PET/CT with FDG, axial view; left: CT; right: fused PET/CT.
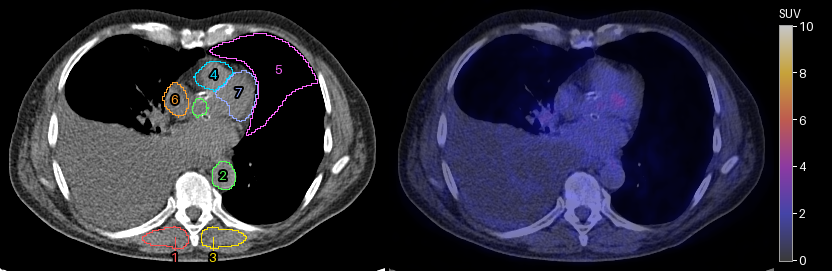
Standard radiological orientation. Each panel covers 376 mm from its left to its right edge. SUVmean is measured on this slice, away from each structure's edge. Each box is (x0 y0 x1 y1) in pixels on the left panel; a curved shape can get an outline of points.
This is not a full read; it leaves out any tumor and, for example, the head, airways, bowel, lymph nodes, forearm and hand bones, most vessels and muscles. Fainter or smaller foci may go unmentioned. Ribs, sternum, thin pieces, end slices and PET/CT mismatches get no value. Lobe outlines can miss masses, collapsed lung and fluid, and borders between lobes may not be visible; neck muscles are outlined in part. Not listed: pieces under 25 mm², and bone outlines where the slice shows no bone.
Chest.
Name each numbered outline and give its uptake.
1: right paraspinal muscles, mean SUV 0.8
2: aorta, mean SUV 1.7
3: left paraspinal muscles, mean SUV 1.1
4: right ventricle, mean SUV 1.5
5: upper lobe of the left lung, mean SUV 0.3
6: right atrium, mean SUV 1.8
7: heart muscle, mean SUV 1.5
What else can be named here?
Lower lobe of the left lung: (222 84 325 223); mean SUV 0.5
Lower lobe of the right lung: (67 44 163 132) and (137 74 166 93) and (145 120 149 126); mean SUV 0.5
Middle lobe of the right lung: outline 155,59 170,83 168,86 136,74 163,95 132,78 133,73 140,73 151,67 and (101 35 145 49) and (114 52 150 58)
Upper lobe of the right lung: outline 144,42 168,47 176,53 200,49 203,54 181,69 171,83 155,58 151,66 140,72 131,74 121,69 123,59 149,58 149,52 116,51 111,55 109,50 112,46 114,50 136,49; mean SUV 0.7
Left atrium: (173 116 235 157); mean SUV 1.8
Left ventricle: (213 98 228 114)
Left scapula: (333 157 347 173)
Sternum: (182 32 205 47)
Vertebrae (parts of three levels): (176 173 211 220) and (181 221 206 234) and (190 235 197 245)
Right ribs: outline 92,41 91,45 75,61 59,89 62,72 69,63 70,58 81,47 and (49 115 57 146) and (53 162 68 198) and outline 170,199 174,203 174,211 160,224 128,236 116,237 109,234 146,223 161,213
Left ribs: (319 75 329 112) and (324 129 331 152) and (303 175 320 208) and outline 218,196 220,207 226,214 242,224 254,227 254,229 228,225 215,215 212,208